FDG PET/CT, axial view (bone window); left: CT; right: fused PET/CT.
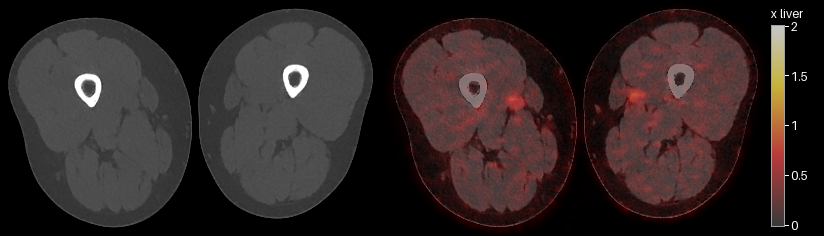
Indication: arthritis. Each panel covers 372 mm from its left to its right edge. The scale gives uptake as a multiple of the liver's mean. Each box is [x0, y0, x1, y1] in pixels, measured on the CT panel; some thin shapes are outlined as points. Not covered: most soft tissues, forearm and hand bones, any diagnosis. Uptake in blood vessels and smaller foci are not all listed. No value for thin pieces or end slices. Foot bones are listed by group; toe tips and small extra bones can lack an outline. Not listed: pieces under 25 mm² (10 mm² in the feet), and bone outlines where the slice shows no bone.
The slice passes through the thighs.
[{"structure": "left femur", "location": "[282, 62, 309, 98]", "uptake": "about 0.1 x liver"}, {"structure": "right femur", "location": "[73, 71, 101, 107]", "uptake": "about 0.1 x liver"}]